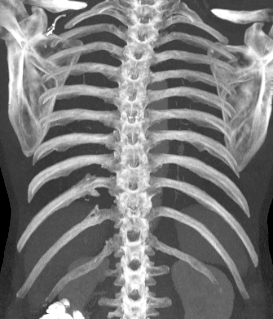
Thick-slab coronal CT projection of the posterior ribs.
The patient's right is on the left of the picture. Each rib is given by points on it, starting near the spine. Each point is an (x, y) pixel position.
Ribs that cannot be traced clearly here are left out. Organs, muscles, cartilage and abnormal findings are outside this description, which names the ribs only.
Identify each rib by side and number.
Right rib 1: (118, 5) (97, 5)
Right rib 2: (116, 14) (73, 22)
Right rib 3: (114, 29) (93, 28) (71, 34)
Right rib 4: (111, 48) (90, 47)
Right rib 5: (106, 70) (86, 67)
Right rib 6: (103, 93) (82, 89) (61, 93)
Right rib 7: (102, 116) (81, 114) (60, 118)
Right rib 8: (102, 139) (81, 138) (61, 143)
Right rib 9: (103, 160) (82, 161) (62, 169)
Right rib 10: (103, 181) (82, 187) (61, 200)
Right rib 11: (103, 214) (82, 225) (62, 241)
Right rib 12: (104, 252) (84, 268) (64, 281)
Left rib 1: (176, 8) (195, 15)
Left rib 2: (174, 19) (194, 24) (214, 32)
Left rib 3: (171, 36) (191, 39) (211, 44)
Left rib 4: (168, 55) (188, 57) (207, 61)
Left rib 5: (163, 75) (185, 73) (204, 77)
Left rib 6: (160, 94) (182, 91) (202, 96)
Left rib 7: (160, 115) (181, 113) (202, 119)
Left rib 8: (160, 136) (181, 135) (202, 142)
Left rib 9: (161, 159) (182, 161) (203, 170)
Left rib 10: (161, 182) (182, 186) (203, 198)
Left rib 11: (161, 211) (182, 217) (203, 230)
Left rib 12: (162, 247) (183, 257) (205, 270)